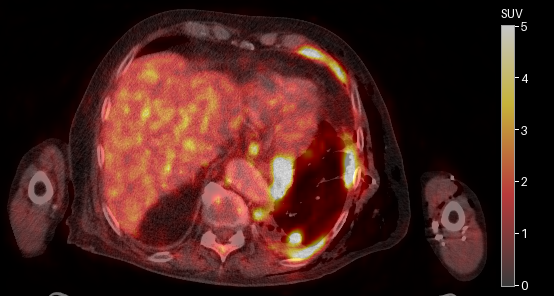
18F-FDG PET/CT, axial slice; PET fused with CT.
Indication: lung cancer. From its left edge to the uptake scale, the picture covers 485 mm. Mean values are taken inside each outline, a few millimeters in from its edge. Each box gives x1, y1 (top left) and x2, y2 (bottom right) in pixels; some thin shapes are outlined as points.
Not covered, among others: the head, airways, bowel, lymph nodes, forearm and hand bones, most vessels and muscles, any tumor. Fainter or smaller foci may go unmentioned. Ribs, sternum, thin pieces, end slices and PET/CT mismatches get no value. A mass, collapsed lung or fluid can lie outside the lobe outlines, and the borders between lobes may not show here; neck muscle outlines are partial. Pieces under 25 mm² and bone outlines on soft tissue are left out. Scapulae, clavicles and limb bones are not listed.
Lower chest and upper abdomen.
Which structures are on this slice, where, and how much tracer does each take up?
Anatomy and uptake:
- Liver: x1=103 y1=52 x2=239 y2=233; SUVmean about 2.1
- Left lower lobe: x1=271 y1=125 x2=345 y2=244; SUVmean about 0.8
- Right middle lobe: x1=141 y1=37 x2=183 y2=53
- Myocardium: x1=266 y1=89 x2=323 y2=157; SUVmean about 1.6
- Right ventricle: x1=238 y1=74 x2=313 y2=127; SUVmean about 1.5
- Aorta: x1=226 y1=160 x2=269 y2=204; SUVmean about 1.6
- Inferior vena cava: x1=198 y1=145 x2=220 y2=162; SUVmean about 1.7
- Left deep back muscles: x1=228 y1=252 x2=274 y2=274; SUVmean about 0.9
- Right deep back muscles: x1=177 y1=249 x2=216 y2=270; SUVmean about 0.9
- Vertebrae (parts of two levels): outline 212,185 220,186 240,197 243,204 247,206 245,222 241,219 243,217 241,206 234,197 217,196 211,200 203,199 204,189 and x1=203 y1=231 x2=214 y2=239 and x1=231 y1=231 x2=243 y2=241 and outline 201,237 223,246 234,242 242,242 243,244 229,251 223,261 216,250 200,244
- Right ribs: x1=117 y1=49 x2=136 y2=76 and x1=101 y1=98 x2=110 y2=120 and x1=98 y1=146 x2=103 y2=167 and x1=103 y1=206 x2=119 y2=234 and x1=149 y1=252 x2=173 y2=261
- Left ribs: x1=352 y1=85 x2=360 y2=113 and x1=357 y1=129 x2=362 y2=150 and x1=354 y1=168 x2=359 y2=188 and x1=331 y1=212 x2=347 y2=237 and x1=280 y1=258 x2=303 y2=267
A focus of increased uptake lies in the chest, left of the midline, next to the left lower lobe and the aorta, at x1=270 y1=172 x2=292 y2=204; peak over SUV 5, where the scale ends. A focus of increased uptake lies in the left lung field, in or next to the left lower lobe, at x1=287 y1=230 x2=302 y2=244; peak over SUV 5, where the scale ends. A focus of increased uptake lies in the chest, left of the midline, next to the left lower lobe and a left rib, at x1=343 y1=137 x2=355 y2=188; peak over SUV 5, where the scale ends. A focus of increased uptake lies in the chest, left of the midline, next to the left lower lobe and a left rib, at x1=291 y1=236 x2=325 y2=258; peak over SUV 5, where the scale ends. A focus of increased uptake lies in the lower chest or upper abdomen, left of the midline, at x1=301 y1=48 x2=322 y2=57; peak over SUV 5, where the scale ends. A focus of increased uptake lies in the lower chest or upper abdomen, left of the midline, at x1=334 y1=65 x2=343 y2=77; peak over SUV 5, where the scale ends.